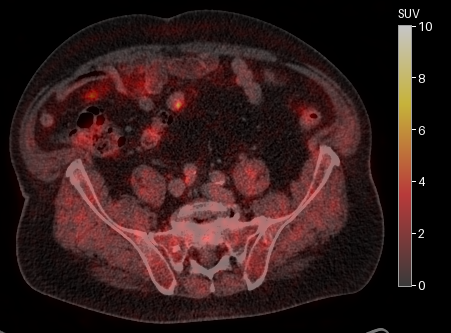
18F-FDG PET/CT, axial view; fused image.
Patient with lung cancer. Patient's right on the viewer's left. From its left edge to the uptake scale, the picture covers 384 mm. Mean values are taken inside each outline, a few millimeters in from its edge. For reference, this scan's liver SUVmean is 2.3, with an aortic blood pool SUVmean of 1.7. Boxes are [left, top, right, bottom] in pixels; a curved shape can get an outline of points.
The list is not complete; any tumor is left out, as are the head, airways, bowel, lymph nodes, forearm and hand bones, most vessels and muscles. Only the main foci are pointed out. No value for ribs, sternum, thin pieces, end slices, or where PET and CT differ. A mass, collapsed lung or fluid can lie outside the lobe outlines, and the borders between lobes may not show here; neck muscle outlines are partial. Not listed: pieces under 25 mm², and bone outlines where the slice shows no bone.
The slice passes through the pelvis.
[{"structure": "left iliac artery", "location": "[211, 170, 225, 184]"}, {"structure": "right common iliac artery", "location": "[183, 164, 194, 178]"}, {"structure": "left iliac vein", "location": "[202, 184, 234, 203]", "uptake": "SUVmean 1.8, below the liver"}, {"structure": "right common iliac vein", "location": "[168, 179, 184, 197]", "uptake": "SUVmean 1.4, below the liver"}, {"structure": "left deep back muscles", "location": "[217, 272, 241, 294]", "uptake": "SUVmean 1.4"}, {"structure": "right deep back muscles", "location": "[179, 275, 207, 297]", "uptake": "SUVmean 1.6"}, {"structure": "left gluteus maximus", "location": "[276, 258, 311, 277]", "uptake": "SUVmean 0.7"}, {"structure": "right gluteus maximus", "location": "[88, 266, 145, 292]", "uptake": "SUVmean 0.9"}, {"structure": "left gluteus medius", "location": "[276, 172, 345, 258]", "uptake": "SUVmean 1.6"}, {"structure": "right gluteus medius", "location": "[54, 187, 142, 272]", "uptake": "SUVmean 1.6"}, {"structure": "left iliacus", "location": "outline 309,152 316,153 315,171 301,200 278,214 260,211 257,205 262,199 289,188", "uptake": "SUVmean 1.5"}, {"structure": "left psoas", "location": "[234, 159, 268, 194]", "uptake": "SUVmean 2.1"}, {"structure": "right iliopsoas", "location": "[89, 167, 164, 228]", "uptake": "SUVmean 1.6"}, {"structure": "left ilium", "location": "outline 322,144 338,156 338,164 331,169 315,197 282,227 271,247 264,278 258,286 248,289 243,278 246,259 262,231 265,218 288,215 302,201 311,186", "uptake": "SUVmean 2.0"}, {"structure": "right ilium", "location": "outline 75,159 81,159 94,194 105,211 128,229 145,232 161,253 176,282 171,294 163,294 155,286 134,245 98,217 71,183 66,170", "uptake": "SUVmean 2.1"}, {"structure": "sacrum", "location": "[148, 215, 264, 272] and outline 223,256 227,256 230,268 219,269 214,272 211,280 201,272 195,274 189,271 191,261 208,270 213,269", "uptake": "SUVmean 2.1"}, {"structure": "vertebra", "location": "[180, 202, 222, 214]"}]
There is increased uptake outside the named organs at [88, 92, 95, 97] and [176, 102, 181, 108] (highest among them: peak SUV 5.9 in this picture).